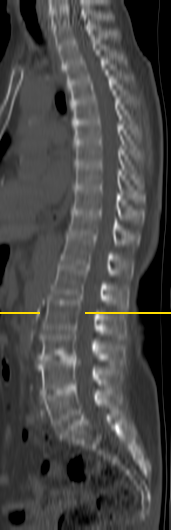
Sagittal CT along the spine; the yellow line, broken over the vertebra, marks the level of the next picture.
The line runs through the body of L2.
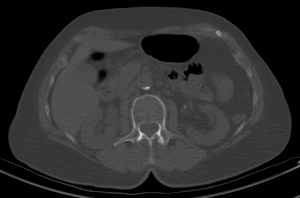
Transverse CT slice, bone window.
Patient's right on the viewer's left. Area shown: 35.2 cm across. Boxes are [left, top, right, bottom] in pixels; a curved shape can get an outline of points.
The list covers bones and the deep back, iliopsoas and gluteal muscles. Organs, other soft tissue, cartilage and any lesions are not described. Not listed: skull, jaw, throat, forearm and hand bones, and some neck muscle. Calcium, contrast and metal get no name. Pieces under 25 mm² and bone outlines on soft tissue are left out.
| Structure | Location |
|---|---|
| L2 | [114, 95, 175, 145] |
| left rib 9 | [247, 68, 251, 76] |
| left rib 10 | [254, 93, 257, 103] |
| left rib 11 | [236, 126, 243, 132] |
| right rib 9 | [49, 76, 53, 84] |
| right rib 10 | [45, 105, 48, 115] |
| right rib 11 | [66, 132, 73, 141] |
| left paraspinal muscles | [157, 141, 200, 169] |
| right paraspinal muscles | [100, 145, 147, 171] |
| left psoas muscle | [169, 103, 176, 128] |
| right psoas muscle | [120, 105, 128, 131] |